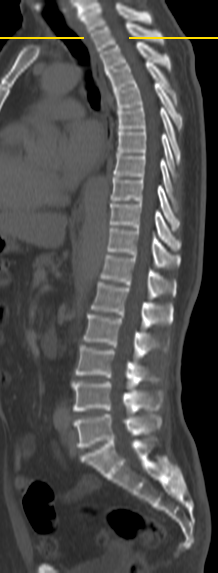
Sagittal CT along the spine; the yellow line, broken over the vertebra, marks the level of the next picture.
The line runs through the body of T2.
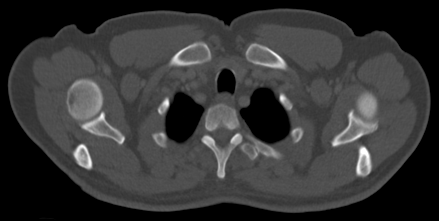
Transverse CT slice, bone window.
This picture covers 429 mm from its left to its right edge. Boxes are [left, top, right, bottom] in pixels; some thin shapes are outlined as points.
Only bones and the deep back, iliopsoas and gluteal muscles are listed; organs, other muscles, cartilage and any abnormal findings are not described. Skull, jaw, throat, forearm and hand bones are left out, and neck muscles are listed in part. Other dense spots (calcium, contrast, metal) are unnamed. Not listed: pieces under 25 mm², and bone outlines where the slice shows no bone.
[{"structure": "T2", "location": "[205, 105, 238, 130] and outline 202,137 212,140 220,149 226,148 230,142 239,142 230,151 224,163 222,178 217,176 219,165 216,154 202,141"}, {"structure": "part of T3", "location": "[242, 143, 256, 158] and [231, 134, 241, 141] and [205, 135, 213, 141]"}, {"structure": "left rib 1", "location": "[279, 94, 292, 110]"}, {"structure": "left rib 2", "location": "[291, 128, 302, 142]"}, {"structure": "left rib 3", "location": "[246, 136, 279, 156]"}, {"structure": "right rib 1", "location": "[159, 99, 169, 114]"}, {"structure": "right rib 2", "location": "[153, 132, 166, 147]"}, {"structure": "left clavicle", "location": "[246, 43, 288, 71]"}, {"structure": "right clavicle", "location": "[167, 42, 210, 68]"}, {"structure": "left humerus", "location": "[352, 90, 379, 119]"}, {"structure": "right humerus", "location": "[65, 78, 103, 123]"}, {"structure": "left scapula", "location": "[330, 109, 378, 176]"}, {"structure": "right scapula", "location": "[79, 111, 124, 143] and [72, 144, 92, 169]"}, {"structure": "left paraspinal muscles", "location": "[228, 152, 253, 175]"}, {"structure": "right paraspinal muscles", "location": "[187, 148, 215, 173]"}]